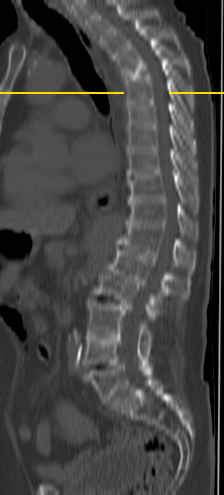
The yellow line on this side view shows where the following axial slice lies.
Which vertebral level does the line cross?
The line crosses the T6 vertebral body.
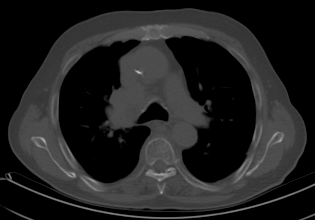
CT, axial slice, bone window.
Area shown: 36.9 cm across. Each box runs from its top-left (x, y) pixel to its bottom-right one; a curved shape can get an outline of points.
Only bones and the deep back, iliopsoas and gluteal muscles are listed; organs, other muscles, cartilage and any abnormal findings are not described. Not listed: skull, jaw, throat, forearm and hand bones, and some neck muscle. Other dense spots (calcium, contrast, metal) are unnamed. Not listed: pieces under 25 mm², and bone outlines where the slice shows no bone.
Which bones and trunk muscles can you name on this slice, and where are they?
[{"structure": "part of T5", "location": "(157, 183) to (164, 193)"}, {"structure": "T6 vertebra", "location": "(145, 137) to (175, 165) and (145, 170) to (175, 181)"}, {"structure": "left 3rd rib", "location": "(231, 51) to (248, 67)"}, {"structure": "left 4th rib", "location": "(253, 86) to (260, 107)"}, {"structure": "left 5th rib", "location": "(252, 125) to (261, 146)"}, {"structure": "left 6th rib", "location": "(234, 159) to (251, 182)"}, {"structure": "left 7th rib", "location": "(187, 179) to (210, 188)"}, {"structure": "right 3rd rib", "location": "(62, 57) to (76, 73)"}, {"structure": "right 4th rib", "location": "(51, 96) to (57, 123)"}, {"structure": "right 5th rib", "location": "(60, 143) to (75, 168)"}, {"structure": "right 6th rib", "location": "(83, 177) to (103, 190)"}, {"structure": "sternum", "location": "(141, 25) to (168, 39)"}, {"structure": "left scapula", "location": "outline (277, 131) (283, 134) (281, 140) (270, 145) (261, 162) (249, 174) (245, 175) (263, 156) (269, 139)"}, {"structure": "right scapula", "location": "outline (33, 136) (43, 137) (52, 157) (65, 170) (74, 172) (76, 177) (71, 177) (64, 172) (52, 159) (45, 148) (39, 147) (35, 144) (32, 139)"}, {"structure": "left deep back muscles", "location": "(166, 178) to (193, 194)"}, {"structure": "right deep back muscles", "location": "(129, 177) to (155, 193)"}]